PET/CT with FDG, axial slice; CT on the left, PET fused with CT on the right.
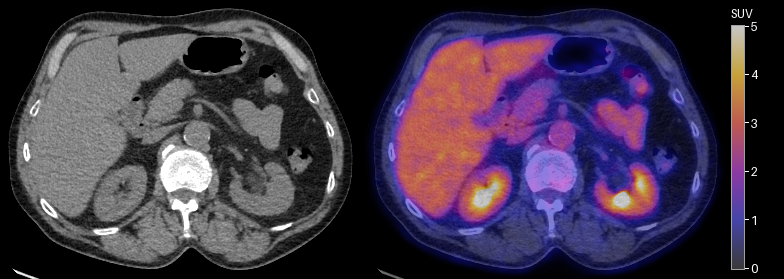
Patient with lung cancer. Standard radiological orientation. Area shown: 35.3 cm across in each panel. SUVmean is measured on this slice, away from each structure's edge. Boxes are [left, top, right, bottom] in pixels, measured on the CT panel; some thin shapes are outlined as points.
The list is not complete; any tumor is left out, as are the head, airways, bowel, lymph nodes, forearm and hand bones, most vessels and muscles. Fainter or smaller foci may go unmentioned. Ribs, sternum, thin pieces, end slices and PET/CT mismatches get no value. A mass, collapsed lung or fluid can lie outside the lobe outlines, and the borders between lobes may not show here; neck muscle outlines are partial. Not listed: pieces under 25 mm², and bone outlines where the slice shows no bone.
Abdomen.
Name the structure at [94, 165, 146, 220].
Right kidney, SUVmean 3.6.
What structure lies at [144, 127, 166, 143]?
Inferior vena cava, SUVmean 2.1.
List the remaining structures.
Aorta: [184, 121, 209, 146]; SUVmean 2.1
Liver: [31, 33, 197, 217]; SUVmean 2.9
Vertebra: [160, 151, 210, 191] and outline 174,201 179,201 184,205 190,201 196,204 196,208 187,215 189,236 184,235 184,219 181,211 172,207; SUVmean 1.6
Left ribs: [308, 89, 318, 103] and [326, 122, 333, 135] and [327, 173, 334, 190] and [272, 224, 290, 229]
Left psoas: [212, 182, 215, 192]
Left kidney: [230, 162, 294, 215]; SUVmean 3.7
Pancreas: [147, 78, 194, 120]; SUVmean 1.9
Right ribs: [30, 101, 38, 115] and [24, 144, 29, 160] and [41, 199, 56, 217] and [94, 228, 117, 234]
Left deep back muscles: [193, 211, 262, 257]; SUVmean 0.6
Right deep back muscles: [107, 213, 180, 257]; SUVmean 0.5
Right psoas: [155, 183, 160, 194]
Gallbladder: [110, 115, 117, 120]
Stomach: [179, 35, 247, 75]; SUVmean 0.7
On PET there is increased uptake at [247, 191, 265, 208] and [272, 177, 279, 191], in or next to the left kidney (brightest of these: peak above SUV 5, the top of the scale). Increased uptake in or close to the right kidney lies at [107, 180, 134, 208]; peak above SUV 5, the top of the scale.